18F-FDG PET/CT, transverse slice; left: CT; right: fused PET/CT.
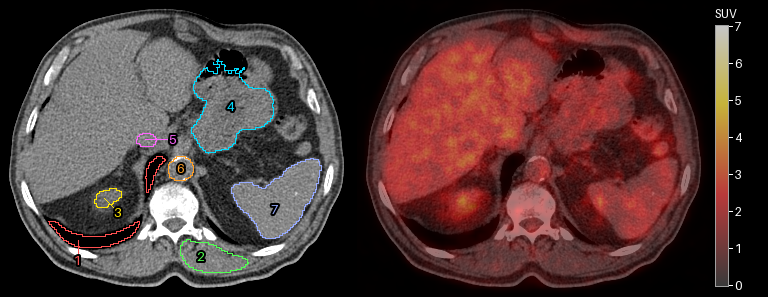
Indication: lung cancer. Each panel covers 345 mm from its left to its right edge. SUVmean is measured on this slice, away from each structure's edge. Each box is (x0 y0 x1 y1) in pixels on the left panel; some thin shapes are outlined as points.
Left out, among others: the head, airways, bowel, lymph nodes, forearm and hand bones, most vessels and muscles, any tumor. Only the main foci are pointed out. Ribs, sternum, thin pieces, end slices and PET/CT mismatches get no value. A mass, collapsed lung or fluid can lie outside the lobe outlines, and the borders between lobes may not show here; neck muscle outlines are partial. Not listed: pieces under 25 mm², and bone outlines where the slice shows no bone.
Lower chest and upper abdomen.
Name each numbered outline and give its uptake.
1: right lower lobe
2: left deep back muscles, SUVmean 0.8
3: right kidney
4: stomach, SUVmean 1.8
5: inferior vena cava, SUVmean 2.6
6: aorta, SUVmean 1.9
7: spleen, SUVmean 1.9
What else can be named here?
Right adrenal gland: (117 164 122 173)
Liver: (28 30 198 203); SUVmean 2.4
Right deep back muscles: (105 239 170 272); SUVmean 0.8
Vertebra: (149 190 201 241); SUVmean 1.6
Right ribs: (26 107 36 130) and (22 181 36 212) and (137 224 150 239) and (68 247 95 257)
Left ribs: (308 90 319 110) and (325 164 332 192) and (200 228 216 240) and (254 244 284 255)